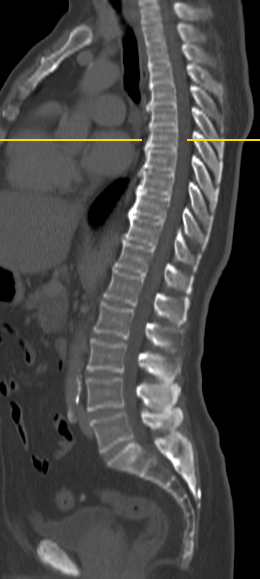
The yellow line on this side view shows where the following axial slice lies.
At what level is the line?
The line crosses the T7 vertebral body.
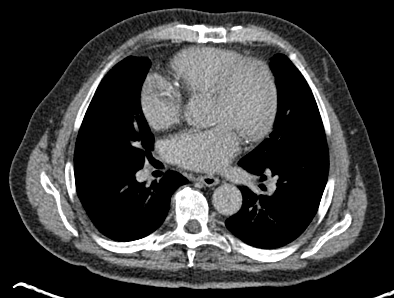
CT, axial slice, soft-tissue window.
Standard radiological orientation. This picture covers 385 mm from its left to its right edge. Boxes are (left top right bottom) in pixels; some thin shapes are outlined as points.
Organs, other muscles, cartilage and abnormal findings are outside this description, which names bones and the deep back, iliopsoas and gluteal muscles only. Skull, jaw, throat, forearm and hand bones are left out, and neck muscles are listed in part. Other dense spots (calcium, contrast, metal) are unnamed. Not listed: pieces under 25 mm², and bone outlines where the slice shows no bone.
Part of T6 at (188 250 194 266). T7 vertebra: outline 185,188 204,197 207,230 223,237 229,250 209,242 194,247 184,242 172,242 161,249 153,249 159,237 178,227 176,196. Left 5th rib at outline 295,60 308,74 320,97 324,112 328,117 329,133 325,132 312,88 304,74 299,70. Left 6th rib at (318 179 332 222). Left 7th rib: outline 225,235 256,250 294,250 274,261 264,261 239,252. Right 5th rib: (75 70 104 130). The right 6th rib is at (65 163 74 201). Right 7th rib at (96 235 159 252). The sternum is at (197 26 226 42). Left scapula: outline 347,215 350,217 350,222 343,231 327,239 315,252 302,256. The right scapula is at outline 43,173 57,190 61,210 75,234 64,224 54,196 43,187 41,183. Left deep back muscles: (198 247 235 267). Right deep back muscles: (150 247 184 266).